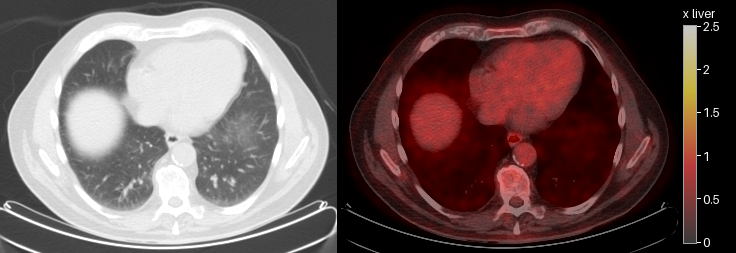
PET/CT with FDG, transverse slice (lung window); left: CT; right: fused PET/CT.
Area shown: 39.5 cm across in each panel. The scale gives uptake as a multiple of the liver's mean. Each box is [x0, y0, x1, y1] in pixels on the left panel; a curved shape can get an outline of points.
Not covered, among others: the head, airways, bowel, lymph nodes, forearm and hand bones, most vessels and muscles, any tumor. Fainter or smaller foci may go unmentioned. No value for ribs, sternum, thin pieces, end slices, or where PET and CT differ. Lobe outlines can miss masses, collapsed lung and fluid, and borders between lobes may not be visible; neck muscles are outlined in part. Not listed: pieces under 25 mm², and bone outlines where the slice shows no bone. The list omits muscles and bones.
Level of the lung bases and upper abdomen.
Liver, [69, 95, 117, 147], here 0.8 times the whole liver's mean. The left lower lobe is at [191, 102, 278, 206], mean uptake 0.3 times the liver's. Right lower lobe, [58, 109, 167, 210], mean uptake 0.4 times the liver's. Right middle lobe, [58, 39, 135, 110], mean uptake 0.3 times the liver's. Left upper lobe [228, 47, 273, 108]: mean uptake 0.2 times the liver's. The myocardium is at outline 216,40 226,41 237,50 241,60 240,79 222,111 212,119 199,123 198,120 218,103 232,79 234,59 231,52 224,46 207,50 199,60 193,79 179,103 174,93 195,53 207,43, mean uptake 0.7 times the liver's. The left atrium is at [169, 106, 196, 129]. The right atrium is at [128, 73, 172, 120], mean uptake 0.7 times the liver's. Left ventricle, [180, 47, 233, 119], mean uptake 0.8 times the liver's. Right ventricle, [145, 42, 206, 95], mean uptake 0.7 times the liver's. The aorta is at [172, 142, 195, 165], mean uptake 0.8 times the liver's. Inferior vena cava at [137, 109, 159, 124].